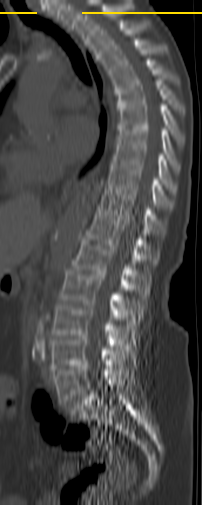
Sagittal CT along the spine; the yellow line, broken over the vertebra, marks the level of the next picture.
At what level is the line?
Level: T1.
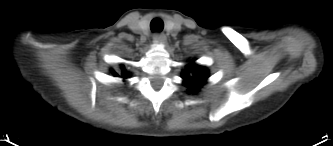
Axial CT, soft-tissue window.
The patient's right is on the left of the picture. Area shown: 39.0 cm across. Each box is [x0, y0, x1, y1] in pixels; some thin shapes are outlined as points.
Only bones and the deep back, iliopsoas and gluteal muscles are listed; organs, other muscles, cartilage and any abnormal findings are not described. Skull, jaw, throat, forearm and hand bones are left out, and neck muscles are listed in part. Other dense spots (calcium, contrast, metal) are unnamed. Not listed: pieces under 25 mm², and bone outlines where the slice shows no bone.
[{"structure": "part of C7", "location": "[146, 45, 168, 57]"}, {"structure": "T1 vertebra", "location": "[142, 59, 169, 73]"}, {"structure": "part of T2", "location": "outline 143,78 148,80 149,86 155,92 162,89 167,79 177,87 160,103 156,112 152,102 133,86"}, {"structure": "left 1st rib", "location": "[196, 53, 213, 65] and [171, 61, 181, 66]"}, {"structure": "left 2nd rib", "location": "[208, 72, 221, 83] and [171, 76, 181, 82]"}, {"structure": "right 1st rib", "location": "outline 104,52 110,52 127,62 139,62 142,58 143,63 137,66 125,62 108,62 102,56"}, {"structure": "right 2nd rib", "location": "[91, 69, 121, 82] and [129, 78, 137, 84]"}, {"structure": "left clavicle", "location": "[224, 29, 256, 56]"}, {"structure": "left scapula", "location": "outline 276,72 279,75 260,89 248,105 217,119 211,118 211,114 227,98 225,82 235,79 258,85"}, {"structure": "left deep back muscles", "location": "[161, 96, 180, 118]"}, {"structure": "right deep back muscles", "location": "[129, 92, 151, 119]"}]